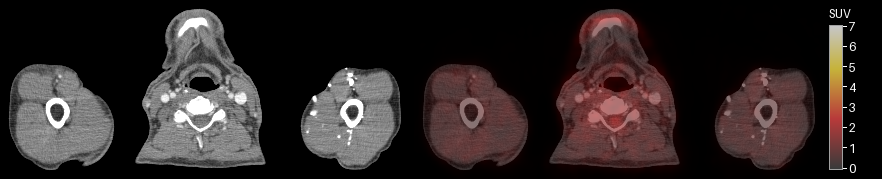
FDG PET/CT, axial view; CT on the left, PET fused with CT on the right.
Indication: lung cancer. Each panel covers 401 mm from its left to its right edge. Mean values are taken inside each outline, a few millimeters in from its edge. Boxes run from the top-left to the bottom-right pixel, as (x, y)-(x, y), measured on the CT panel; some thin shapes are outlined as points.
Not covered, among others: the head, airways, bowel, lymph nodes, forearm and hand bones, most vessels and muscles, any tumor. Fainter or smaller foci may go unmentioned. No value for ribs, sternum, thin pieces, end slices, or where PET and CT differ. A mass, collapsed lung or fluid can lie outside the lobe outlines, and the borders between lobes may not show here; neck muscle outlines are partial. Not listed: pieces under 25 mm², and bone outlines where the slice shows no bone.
Level of the middle cervical spine.
| Structure | Location | Uptake |
|---|---|---|
| left humerus | (340, 99)-(362, 129) | mean SUV 0.5 |
| right humerus | (46, 98)-(69, 128) | mean SUV 0.5 |
| cervical vertebrae (parts of two levels) | (188, 96)-(211, 113) and (175, 110)-(225, 130) and (197, 137)-(202, 147) | - |